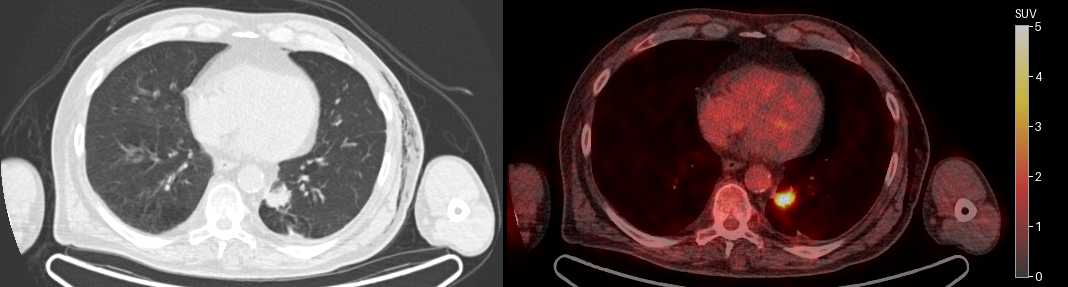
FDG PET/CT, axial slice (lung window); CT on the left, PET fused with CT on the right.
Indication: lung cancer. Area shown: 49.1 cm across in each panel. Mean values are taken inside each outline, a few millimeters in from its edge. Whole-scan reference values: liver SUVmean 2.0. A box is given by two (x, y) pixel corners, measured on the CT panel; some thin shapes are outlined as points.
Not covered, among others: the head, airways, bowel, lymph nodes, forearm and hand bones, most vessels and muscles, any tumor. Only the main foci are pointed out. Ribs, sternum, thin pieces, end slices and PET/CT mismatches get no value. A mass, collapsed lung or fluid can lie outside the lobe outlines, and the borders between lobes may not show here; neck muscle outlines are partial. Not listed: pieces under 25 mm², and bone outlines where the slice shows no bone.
Thoracic level.
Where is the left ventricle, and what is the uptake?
At (243, 84)-(310, 152); SUVmean about 1.3, below the liver.
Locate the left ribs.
At (338, 49)-(351, 61) and (380, 95)-(391, 120) and (378, 153)-(390, 186) and (277, 241)-(333, 257).
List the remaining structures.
Right atrium: (188, 90)-(237, 145); SUVmean about 1.4, below the liver
Right lower lobe: (84, 124)-(213, 234); SUVmean about 0.4, well below the liver
Left atrium: (229, 130)-(263, 154); SUVmean about 1.0, below the liver
Right ribs: (127, 35)-(148, 51) and (86, 70)-(102, 95) and (75, 126)-(83, 157) and outline (100, 210) (121, 227) (137, 235) (171, 242) (163, 245) (138, 245) (131, 242) (104, 218)
Left deep back muscles: (226, 243)-(276, 265); SUVmean about 0.7
Right ventricle: (217, 64)-(290, 118); SUVmean about 1.3, below the liver
Right middle lobe: (86, 41)-(227, 131); SUVmean about 0.3, well below the liver
Left upper lobe: (289, 50)-(385, 148); SUVmean about 0.2, well below the liver
Vertebrae (parts of two levels): (189, 184)-(256, 248) and (220, 241)-(225, 254); SUVmean about 1.7
Right deep back muscles: (169, 241)-(216, 260); SUVmean about 0.7
Aorta: (238, 166)-(263, 192); SUVmean about 1.6, below the liver
Myocardium: outline (291, 75) (303, 76) (313, 84) (319, 101) (316, 120) (296, 152) (280, 160) (269, 160) (264, 153) (288, 146) (303, 128) (311, 109) (306, 87) (302, 83) (289, 83) (267, 108) (244, 121) (242, 128) (238, 119) (266, 90); SUVmean about 0.9, below the liver
Left lower lobe: (258, 132)-(385, 238); SUVmean about 0.4, well below the liver
Left humerus: (448, 199)-(469, 221); SUVmean about 0.6
A focus of increased uptake lies in the left lung field, in or next to the left lower lobe, at (268, 192)-(287, 208); peak over SUV 5, where the scale ends.